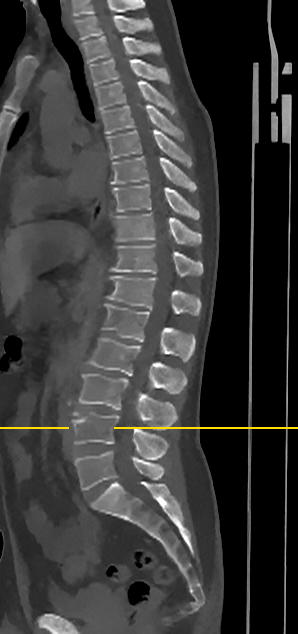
The yellow line on this side view shows where the following axial slice lies.
The line crosses the L4 vertebral body.
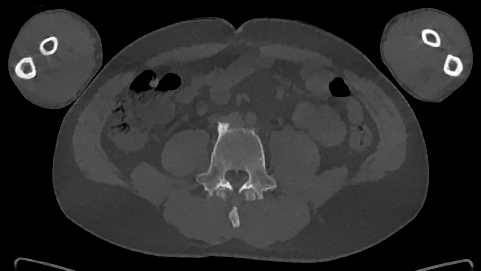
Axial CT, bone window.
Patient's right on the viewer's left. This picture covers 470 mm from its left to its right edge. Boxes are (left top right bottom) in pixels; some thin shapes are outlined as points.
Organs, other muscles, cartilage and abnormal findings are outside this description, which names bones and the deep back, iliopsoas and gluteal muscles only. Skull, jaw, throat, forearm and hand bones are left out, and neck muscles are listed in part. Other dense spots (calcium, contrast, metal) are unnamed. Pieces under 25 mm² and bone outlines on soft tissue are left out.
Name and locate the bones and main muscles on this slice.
On this slice:
- Part of L3: (228 210 237 224) and (248 193 253 198)
- L4 vertebra: (198 128 273 196)
- Left deep back muscles: (243 188 308 244)
- Right deep back muscles: (166 188 229 241)
- Left psoas: (270 131 316 176)
- Right psoas: (164 131 208 171)